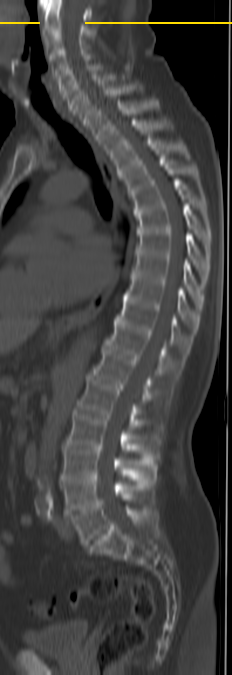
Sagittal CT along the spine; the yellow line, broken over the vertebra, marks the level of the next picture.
The line runs through the body of C2.
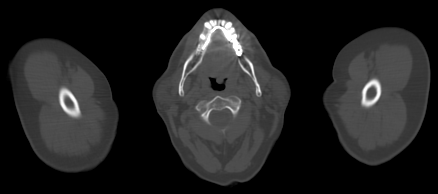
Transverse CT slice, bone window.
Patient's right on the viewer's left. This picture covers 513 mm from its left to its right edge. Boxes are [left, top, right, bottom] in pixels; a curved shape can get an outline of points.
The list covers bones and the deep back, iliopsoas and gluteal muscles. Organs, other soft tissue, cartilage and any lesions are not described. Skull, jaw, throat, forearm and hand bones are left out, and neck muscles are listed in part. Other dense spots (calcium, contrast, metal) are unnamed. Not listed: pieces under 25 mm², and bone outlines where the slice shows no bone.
| Structure | Location |
|---|---|
| C2 vertebra | [196, 96, 240, 123] |
| left humerus | [361, 78, 381, 108] |
| right humerus | [58, 87, 80, 118] |